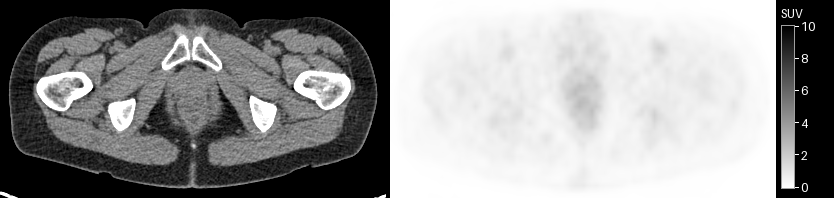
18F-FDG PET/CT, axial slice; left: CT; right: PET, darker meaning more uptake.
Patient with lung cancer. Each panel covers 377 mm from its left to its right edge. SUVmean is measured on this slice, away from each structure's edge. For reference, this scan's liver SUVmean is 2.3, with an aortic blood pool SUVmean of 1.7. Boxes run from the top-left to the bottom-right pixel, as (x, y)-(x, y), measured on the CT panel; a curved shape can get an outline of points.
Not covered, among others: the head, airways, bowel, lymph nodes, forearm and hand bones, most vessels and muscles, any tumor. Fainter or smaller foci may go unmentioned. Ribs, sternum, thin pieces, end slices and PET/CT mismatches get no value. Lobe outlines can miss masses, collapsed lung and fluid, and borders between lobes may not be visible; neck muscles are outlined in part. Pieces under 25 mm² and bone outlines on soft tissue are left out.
Pelvic level.
[{"structure": "left gluteus maximus", "location": "(211, 113)-(341, 166)", "uptake": "SUVmean about 0.5"}, {"structure": "right gluteus maximus", "location": "(46, 114)-(175, 162)", "uptake": "SUVmean about 0.5"}, {"structure": "left iliopsoas", "location": "(283, 56)-(302, 72)", "uptake": "SUVmean about 0.7"}, {"structure": "right iliopsoas", "location": "(80, 54)-(104, 73)", "uptake": "SUVmean about 0.7"}, {"structure": "left ischium", "location": "(250, 96)-(276, 132)", "uptake": "SUVmean about 1.2"}, {"structure": "left pubic bone", "location": "(193, 34)-(221, 70)", "uptake": "SUVmean about 1.3"}, {"structure": "right ischium", "location": "(108, 99)-(135, 130)", "uptake": "SUVmean about 1.0"}, {"structure": "right pubic bone", "location": "(162, 34)-(189, 70)", "uptake": "SUVmean about 1.4"}, {"structure": "left femur", "location": "(294, 70)-(350, 109)", "uptake": "SUVmean about 0.7"}, {"structure": "right femur", "location": "(37, 71)-(91, 110)", "uptake": "SUVmean about 0.7"}]